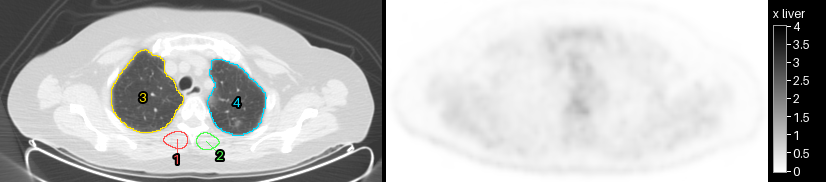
18F-FDG PET/CT, axial view (lung window); CT on the left, PET in inverted gray scale on the right.
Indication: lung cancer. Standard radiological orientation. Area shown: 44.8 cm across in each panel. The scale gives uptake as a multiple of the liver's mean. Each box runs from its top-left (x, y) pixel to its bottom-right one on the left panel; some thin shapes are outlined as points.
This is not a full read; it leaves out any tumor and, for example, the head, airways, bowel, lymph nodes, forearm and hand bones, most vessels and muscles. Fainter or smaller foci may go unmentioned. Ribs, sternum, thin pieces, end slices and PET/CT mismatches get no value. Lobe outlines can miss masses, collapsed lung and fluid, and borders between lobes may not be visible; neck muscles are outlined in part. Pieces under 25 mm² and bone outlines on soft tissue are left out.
The slice passes through the chest.
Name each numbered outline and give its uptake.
1: right deep back muscles, mean uptake 0.5 times the liver's
2: left deep back muscles, mean uptake 0.5 times the liver's
3: right upper lobe, mean uptake 0.2 times the liver's
4: left upper lobe, mean uptake 0.2 times the liver's
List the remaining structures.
Left scapula: outline (307, 108) (315, 109) (317, 113) (303, 120) (289, 151) (282, 149) (284, 141) (280, 136) (267, 137) (252, 148) (264, 136) (292, 127)
Right scapula: outline (72, 104) (80, 105) (90, 123) (100, 132) (105, 135) (121, 134) (135, 146) (131, 147) (126, 140) (113, 137) (105, 142) (107, 143) (103, 149) (98, 149) (95, 132) (86, 125) (79, 113) (70, 110)
Sternum: (165, 34) to (217, 50)
Vertebra: (181, 97) to (205, 121) and (178, 123) to (207, 141); mean uptake 1.0 times the liver's
Right ribs: (152, 44) to (156, 51) and (107, 69) to (117, 87) and (107, 110) to (123, 130)
Left ribs: (227, 46) to (249, 72) and (266, 96) to (274, 110) and (248, 126) to (266, 138)